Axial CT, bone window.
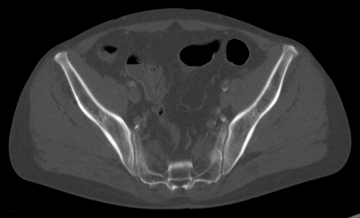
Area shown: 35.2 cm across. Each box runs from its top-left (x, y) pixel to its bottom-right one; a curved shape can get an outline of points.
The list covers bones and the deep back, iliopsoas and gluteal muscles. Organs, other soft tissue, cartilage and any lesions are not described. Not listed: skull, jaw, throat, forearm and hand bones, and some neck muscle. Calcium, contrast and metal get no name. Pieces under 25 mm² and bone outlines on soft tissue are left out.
Pelvic level.
Labeled structures:
- Left ilium: outline (284, 45) (294, 46) (297, 55) (286, 68) (279, 96) (255, 125) (242, 155) (228, 172) (223, 173) (223, 151) (229, 123) (260, 93) (280, 59)
- Right ilium: outline (62, 51) (95, 98) (122, 117) (128, 126) (134, 149) (132, 167) (123, 164) (103, 131) (82, 112) (66, 74) (55, 61) (56, 54)
- Sacrum: outline (223, 128) (226, 133) (217, 181) (196, 181) (191, 189) (184, 189) (181, 187) (184, 180) (178, 179) (175, 182) (178, 187) (170, 190) (163, 182) (149, 185) (136, 175) (133, 133) (140, 140) (146, 167) (152, 173) (165, 174) (169, 163) (189, 160) (194, 172) (200, 174) (209, 167) (210, 154)
- Left deep back muscles: (195, 186) to (205, 193)
- Left gluteus maximus: outline (310, 137) (317, 137) (323, 145) (319, 158) (261, 173) (235, 189) (221, 189) (236, 169) (256, 157)
- Right gluteus maximus: outline (38, 139) (75, 149) (122, 169) (142, 185) (142, 195) (46, 167) (38, 159)
- Left gluteus medius: (253, 68) to (323, 150)
- Right gluteus medius: outline (41, 76) (48, 80) (49, 95) (58, 110) (76, 128) (108, 145) (109, 153) (106, 155) (80, 145) (42, 138) (33, 130) (32, 89) (35, 80)
- Left gluteus minimus: outline (295, 59) (300, 60) (305, 68) (294, 99) (274, 121) (261, 124) (283, 93) (287, 68)
- Right gluteus minimus: outline (53, 66) (60, 71) (75, 104) (97, 126) (98, 133) (76, 124) (56, 99) (50, 82)
- Left iliopsoas: outline (272, 48) (279, 49) (280, 56) (265, 81) (248, 105) (238, 110) (233, 107) (227, 95) (230, 82) (249, 73)
- Right iliopsoas: (76, 60) to (126, 112)